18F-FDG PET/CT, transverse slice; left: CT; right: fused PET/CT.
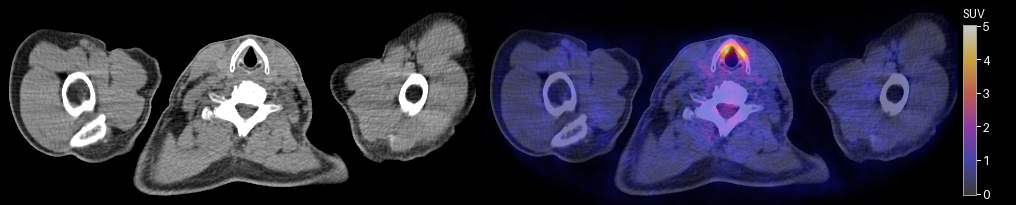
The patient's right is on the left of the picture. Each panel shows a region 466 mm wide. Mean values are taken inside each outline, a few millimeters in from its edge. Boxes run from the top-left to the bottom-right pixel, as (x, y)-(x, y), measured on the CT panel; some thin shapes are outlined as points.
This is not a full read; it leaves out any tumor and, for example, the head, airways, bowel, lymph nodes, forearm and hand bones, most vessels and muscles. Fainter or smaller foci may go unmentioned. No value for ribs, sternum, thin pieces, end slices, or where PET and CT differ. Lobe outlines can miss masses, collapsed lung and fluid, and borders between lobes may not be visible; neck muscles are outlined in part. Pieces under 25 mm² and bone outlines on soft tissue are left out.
The slice passes through the lower neck.
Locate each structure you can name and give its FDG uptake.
| Structure | Location | Uptake |
|---|---|---|
| left deep back muscles (part) | (246, 126)-(275, 158) | SUVmean about 0.8 |
| right deep back muscles (part) | (200, 121)-(232, 155) | SUVmean about 0.9 |
| left humerus | (399, 73)-(427, 115) | SUVmean about 0.4 |
| right humerus | (62, 72)-(94, 117) | SUVmean about 0.6 |
| right scapula | (71, 115)-(104, 146) | SUVmean about 0.6 |
| vertebrae (parts of three levels) | (240, 81)-(266, 94) and outline (235, 88) (253, 97) (265, 95) (262, 105) (277, 105) (280, 110) (267, 114) (245, 136) (240, 136) (233, 120) (215, 113) (221, 105) (209, 96) (214, 94) (229, 100) and (201, 109)-(213, 119) | SUVmean about 1.1 |
There is a focus of increased uptake in the lower neck, near the midline, in front of the spine (peak SUV 4.9 in this picture), at (240, 44)-(253, 57). A focus of increased uptake lies in the lower neck, left of the midline, in front of the spine, at (255, 47)-(264, 59); peak SUV 4.2 in this picture.